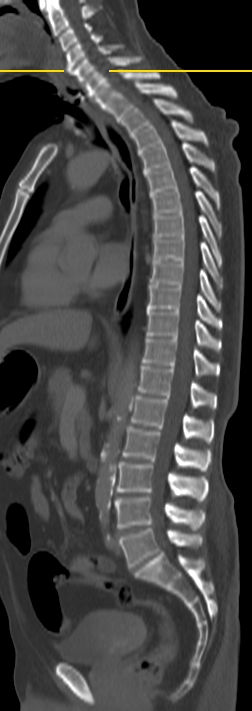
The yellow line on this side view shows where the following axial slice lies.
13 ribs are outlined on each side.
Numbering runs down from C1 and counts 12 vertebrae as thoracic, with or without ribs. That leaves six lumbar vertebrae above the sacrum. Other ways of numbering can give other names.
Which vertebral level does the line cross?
The slice is at C5.
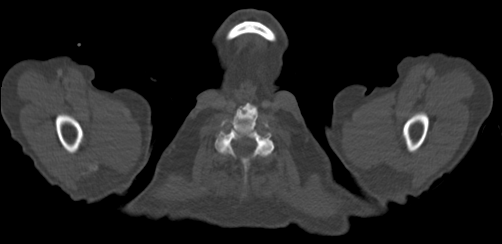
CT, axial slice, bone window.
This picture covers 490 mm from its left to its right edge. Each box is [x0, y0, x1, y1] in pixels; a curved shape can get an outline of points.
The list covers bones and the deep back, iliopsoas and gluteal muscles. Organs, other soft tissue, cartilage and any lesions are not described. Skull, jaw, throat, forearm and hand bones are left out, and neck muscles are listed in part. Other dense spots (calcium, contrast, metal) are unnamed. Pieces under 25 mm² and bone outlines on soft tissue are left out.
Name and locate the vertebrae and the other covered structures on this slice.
| Structure | Location |
|---|---|
| C5 vertebra | [230, 104, 257, 132] |
| part of C6 | [247, 132, 274, 155] and [215, 130, 238, 155] |
| part of C7 | [241, 159, 248, 169] |
| left humerus | [403, 111, 428, 152] |
| right humerus | [56, 112, 82, 154] |
| left deep back muscles (part) | [252, 167, 277, 193] |
| right deep back muscles (part) | [204, 161, 236, 190] |